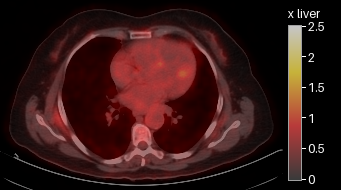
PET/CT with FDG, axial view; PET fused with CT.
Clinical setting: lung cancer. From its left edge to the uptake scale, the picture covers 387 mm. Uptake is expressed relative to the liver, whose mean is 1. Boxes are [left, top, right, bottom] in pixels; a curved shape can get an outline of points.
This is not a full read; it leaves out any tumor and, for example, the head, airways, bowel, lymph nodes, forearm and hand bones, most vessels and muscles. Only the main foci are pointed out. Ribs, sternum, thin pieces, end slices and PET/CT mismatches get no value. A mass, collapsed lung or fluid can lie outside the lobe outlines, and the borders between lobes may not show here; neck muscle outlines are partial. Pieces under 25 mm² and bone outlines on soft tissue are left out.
The slice passes through the chest.
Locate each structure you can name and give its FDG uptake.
Anatomy and uptake:
Lower lobe of the left lung: [155, 103, 211, 152]; about 0.3 x liver
Lower lobe of the right lung: [63, 100, 134, 158]; about 0.3 x liver
Middle lobe of the right lung: [62, 38, 120, 105]; about 0.3 x liver
Upper lobe of the left lung: [170, 50, 217, 118]; about 0.3 x liver
Heart muscle: outline 177,46 183,46 191,52 195,62 195,71 192,80 183,91 170,94 167,90 180,85 188,75 190,63 187,56 178,52 161,68 151,67 151,65
Left atrium: [123, 81, 165, 110]; about 0.7 x liver
Right atrium: [110, 53, 134, 86]; about 0.8 x liver
Left ventricle: [148, 53, 189, 89]; about 0.7 x liver
Right ventricle: [131, 39, 176, 65]; about 0.7 x liver
Aorta: [145, 110, 163, 129]; about 0.7 x liver
Left paraspinal muscles: [146, 155, 164, 165]
Right paraspinal muscles: [123, 156, 140, 167]
Left scapula: [209, 121, 239, 146]
Right scapula: [36, 115, 63, 139]
Sternum: [129, 31, 151, 38]
Vertebra: [133, 125, 151, 145] and [125, 148, 162, 160]; about 0.8 x liver
Right ribs: [66, 35, 93, 67] and [58, 100, 66, 123] and [72, 136, 89, 154] and [104, 153, 127, 163]
Left ribs: [198, 46, 216, 77] and [217, 96, 222, 112] and [204, 123, 215, 138] and [169, 152, 190, 158]